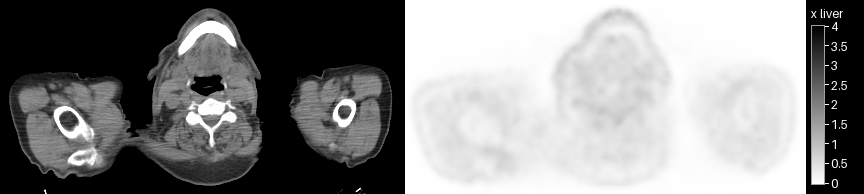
FDG PET/CT, transverse slice; left: CT; right: PET, darker meaning more uptake.
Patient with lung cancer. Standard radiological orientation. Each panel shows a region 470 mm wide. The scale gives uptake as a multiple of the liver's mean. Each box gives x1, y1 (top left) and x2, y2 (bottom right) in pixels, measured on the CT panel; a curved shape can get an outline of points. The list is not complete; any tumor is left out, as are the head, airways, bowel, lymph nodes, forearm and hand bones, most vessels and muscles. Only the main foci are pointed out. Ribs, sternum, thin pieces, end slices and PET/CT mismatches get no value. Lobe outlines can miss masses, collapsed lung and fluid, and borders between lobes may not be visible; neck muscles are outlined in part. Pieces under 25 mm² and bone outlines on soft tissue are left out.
Level of the middle cervical spine.
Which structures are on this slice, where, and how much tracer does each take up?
The left deep back muscles (part) are at x1=219 y1=135 x2=231 y2=146. Right deep back muscles (part) at x1=184 y1=138 x2=200 y2=149. Left humerus, x1=333 y1=99 x2=355 y2=126, mean uptake 0.3 times the liver's. The right humerus is at x1=54 y1=106 x2=93 y2=138, mean uptake 0.2 times the liver's. Right scapula, x1=69 y1=145 x2=95 y2=164, mean uptake 0.6 times the liver's. The cervical vertebrae (parts of two levels) are at x1=188 y1=99 x2=234 y2=113 and outline 190,112 198,115 211,128 227,112 233,113 234,118 231,121 224,119 220,122 212,132 213,144 211,146 208,130 199,122 188,122 187,115.